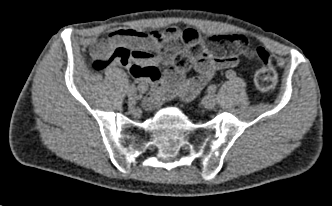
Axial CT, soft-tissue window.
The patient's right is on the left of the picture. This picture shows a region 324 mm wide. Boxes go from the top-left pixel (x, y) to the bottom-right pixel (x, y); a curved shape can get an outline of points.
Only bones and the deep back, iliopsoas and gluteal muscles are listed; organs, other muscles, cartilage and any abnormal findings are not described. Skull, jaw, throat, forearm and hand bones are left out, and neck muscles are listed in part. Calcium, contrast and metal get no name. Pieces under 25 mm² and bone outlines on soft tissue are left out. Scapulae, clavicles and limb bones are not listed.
Pelvic level.
Left hip bone at outline (292, 50) (297, 50) (304, 60) (297, 64) (291, 75) (287, 103) (274, 114) (248, 126) (225, 153) (221, 169) (211, 178) (203, 177) (203, 162) (222, 132) (223, 113) (230, 113) (240, 121) (251, 121) (274, 109) (283, 100). Right hip bone: outline (65, 29) (70, 29) (76, 88) (97, 109) (115, 115) (115, 134) (128, 155) (125, 172) (109, 158) (96, 118) (66, 86) (68, 56) (60, 34). The sacrum is at (117, 109) to (221, 169). Left deep back muscles at (173, 167) to (198, 183). Right deep back muscles: (133, 165) to (163, 181). Left gluteus maximus at (219, 144) to (290, 180). Right gluteus maximus at outline (39, 124) (49, 125) (100, 153) (113, 172) (107, 175) (51, 149) (39, 135). The left gluteus medius is at outline (304, 74) (315, 88) (314, 113) (309, 124) (297, 135) (264, 141) (237, 155) (230, 155) (233, 145) (248, 130) (287, 109). The right gluteus medius is at outline (45, 56) (52, 59) (53, 81) (58, 90) (100, 134) (100, 147) (87, 143) (37, 113) (33, 101) (34, 74). Right gluteus minimus: (53, 45) to (73, 101). The left iliopsoas is at (216, 76) to (284, 118). The right iliopsoas is at (74, 53) to (129, 109).